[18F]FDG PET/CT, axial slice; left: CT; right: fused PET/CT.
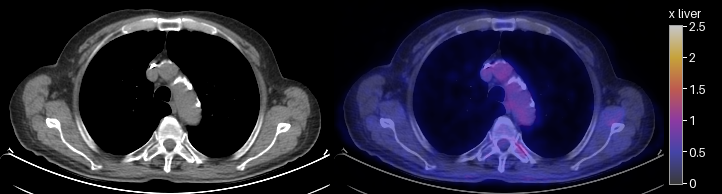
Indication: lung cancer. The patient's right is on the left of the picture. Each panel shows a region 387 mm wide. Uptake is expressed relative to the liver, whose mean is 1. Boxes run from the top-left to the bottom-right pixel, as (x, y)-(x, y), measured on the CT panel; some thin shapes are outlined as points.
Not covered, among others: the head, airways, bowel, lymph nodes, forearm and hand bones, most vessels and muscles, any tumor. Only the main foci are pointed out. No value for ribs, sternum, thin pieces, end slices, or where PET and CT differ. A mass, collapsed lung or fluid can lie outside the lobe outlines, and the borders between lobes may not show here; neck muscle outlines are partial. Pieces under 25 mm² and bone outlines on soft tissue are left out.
Chest.
Anatomy and uptake:
Left upper lobe: (167, 30)-(259, 156); mean uptake 0.1 times the liver's
Right upper lobe: (80, 30)-(170, 154); mean uptake 0.2 times the liver's
Aorta: (179, 91)-(198, 122)
Left deep back muscles: (172, 157)-(194, 171)
Right deep back muscles: (143, 156)-(163, 169)
Left scapula: outline (280, 123) (286, 123) (289, 125) (289, 127) (286, 130) (280, 132) (276, 136) (273, 143) (268, 149) (258, 156) (249, 160) (244, 165) (243, 168) (241, 169) (238, 168) (245, 161) (256, 156) (270, 145) (274, 139) (277, 126)
Right scapula: outline (48, 118) (58, 120) (62, 136) (67, 143) (84, 154) (94, 164) (100, 166) (92, 168) (90, 162) (84, 156) (71, 149) (63, 141) (59, 130) (47, 124) (46, 120)
Sternum: (158, 19)-(181, 30)
Vertebrae (parts of two levels): (160, 118)-(181, 132) and outline (162, 129) (175, 129) (180, 133) (179, 142) (193, 161) (190, 162) (173, 151) (177, 143) (171, 137) (165, 138) (161, 143) (164, 152) (148, 160) (144, 159) (145, 154) (157, 143) (159, 130) and (164, 152)-(175, 171)
Right ribs: (89, 39)-(108, 59) and (78, 121)-(95, 150) and outline (154, 134) (156, 136) (155, 141) (141, 157) (126, 161) (126, 157) (129, 154) (144, 146)
Left ribs: outline (260, 117) (260, 125) (253, 141) (240, 156) (233, 158) (234, 154) (250, 137) and (183, 135)-(200, 161)